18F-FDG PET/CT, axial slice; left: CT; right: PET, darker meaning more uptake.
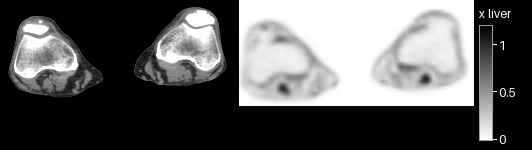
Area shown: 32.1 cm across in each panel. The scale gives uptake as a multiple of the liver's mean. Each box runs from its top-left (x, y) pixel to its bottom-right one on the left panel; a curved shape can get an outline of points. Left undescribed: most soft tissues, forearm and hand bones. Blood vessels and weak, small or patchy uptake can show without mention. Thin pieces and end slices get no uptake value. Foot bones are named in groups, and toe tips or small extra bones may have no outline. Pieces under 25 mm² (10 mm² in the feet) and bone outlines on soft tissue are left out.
Level of the knees.
The left femur is at (156, 23) to (220, 70), mean uptake 0.1 times the liver's. Right femur, (14, 34) to (77, 78), mean uptake 0.2 times the liver's. The left patella is at (185, 10) to (213, 26), mean uptake 0.2 times the liver's. The right patella is at (23, 21) to (48, 34), mean uptake 0.3 times the liver's.